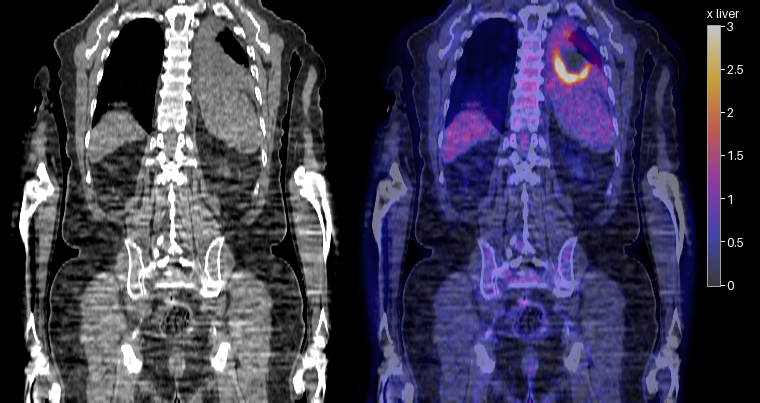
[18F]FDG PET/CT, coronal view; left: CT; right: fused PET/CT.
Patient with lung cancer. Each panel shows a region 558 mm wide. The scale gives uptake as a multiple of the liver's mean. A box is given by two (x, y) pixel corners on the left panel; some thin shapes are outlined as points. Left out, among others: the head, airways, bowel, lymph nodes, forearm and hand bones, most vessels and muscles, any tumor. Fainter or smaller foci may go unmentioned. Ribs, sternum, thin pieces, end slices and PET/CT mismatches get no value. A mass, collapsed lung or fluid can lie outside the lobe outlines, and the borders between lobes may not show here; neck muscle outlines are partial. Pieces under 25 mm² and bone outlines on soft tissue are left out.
The plane lies in the back part of the trunk.
Structures:
- Left kidney: (218, 159)-(228, 174)
- Liver: (89, 112)-(145, 161); here 1.0 times the whole liver's mean
- Right lower lobe: (98, 19)-(163, 108) and (147, 109)-(152, 130); mean uptake 0.3 times the liver's
- Spleen: (199, 84)-(259, 152); mean uptake 0.8 times the liver's
- Left deep back muscles: (177, 172)-(217, 249) and (186, 0)-(206, 5); mean uptake 0.4 times the liver's
- Right deep back muscles: (128, 178)-(167, 252) and (155, 0)-(175, 11); mean uptake 0.3 times the liver's
- Left gluteus maximus: (228, 269)-(270, 402); mean uptake 0.3 times the liver's
- Right gluteus maximus: (81, 272)-(124, 402); mean uptake 0.4 times the liver's
- Left gluteus medius: (221, 247)-(237, 280); mean uptake 0.3 times the liver's
- Right gluteus medius: (113, 247)-(127, 280); mean uptake 0.4 times the liver's
- Left ilium: (204, 237)-(223, 296); mean uptake 0.7 times the liver's
- Left ischium: (211, 341)-(229, 371); mean uptake 0.3 times the liver's
- Left hip bone: (210, 328)-(217, 336)
- Right ilium: (125, 241)-(143, 299); mean uptake 0.7 times the liver's
- Right ischium: (121, 344)-(141, 374); mean uptake 0.5 times the liver's
- Right hip bone: (132, 331)-(138, 340)
- Sacrum: (142, 256)-(205, 293); mean uptake 0.8 times the liver's
- Left humerus: (295, 169)-(307, 190); mean uptake 0.2 times the liver's
- Right humerus: (34, 162)-(53, 196); mean uptake 0.1 times the liver's
- Left scapula: outline (233, 0) (238, 0) (239, 5) (242, 6) (243, 9) (248, 9) (256, 24) (259, 25) (257, 40) (260, 44) (267, 44) (269, 52) (265, 52) (260, 44) (257, 43) (256, 25) (251, 21) (249, 16) (246, 15) (245, 11) (240, 11) (240, 6) (236, 5)
- Right scapula: outline (114, 6) (116, 6) (116, 11) (113, 12) (113, 15) (108, 16) (108, 21) (104, 21) (103, 24) (100, 25) (97, 49) (91, 53) (89, 58) (87, 58) (87, 50) (91, 50) (97, 43) (98, 25) (106, 18) (110, 9) (112, 12) (113, 11)
- Vertebrae (parts of 15 levels): (178, 0)-(184, 2) and (166, 3)-(204, 15) and (167, 16)-(192, 33) and (168, 37)-(189, 52) and (166, 53)-(188, 65) and (166, 66)-(189, 80) and (161, 78)-(187, 96) and (159, 94)-(187, 111) and (158, 112)-(184, 130) and (157, 134)-(163, 146) and (177, 134)-(184, 146) and outline (177, 150) (180, 150) (182, 155) (187, 156) (188, 159) (195, 159) (195, 165) (179, 165) (176, 169) (180, 178) (179, 183) (173, 180) (172, 177) (169, 177) (163, 183) (163, 169) (160, 165) (146, 165) (147, 159) (154, 159) (158, 153) (163, 153) (163, 165) (167, 166) (168, 162) (173, 162) (173, 165) (176, 166) (178, 161) and (180, 172)-(185, 183) and (155, 175)-(160, 183) and (169, 184)-(174, 202) and (169, 206)-(173, 221) and (169, 222)-(175, 240) and (158, 237)-(162, 243) and (169, 241)-(182, 252) and (155, 250)-(158, 255); mean uptake 0.9 times the liver's
- Right ribs: (119, 12)-(154, 24) and (156, 16)-(162, 18) and (166, 28)-(168, 36) and (109, 31)-(118, 40) and (101, 50)-(108, 61) and (97, 72)-(102, 83) and (91, 100)-(95, 115) and (85, 131)-(88, 146) and (150, 137)-(155, 149) and (87, 172)-(88, 183)
- Left ribs: (213, 3)-(232, 18) and (191, 19)-(198, 27) and (235, 28)-(244, 36) and (189, 34)-(192, 40) and (247, 47)-(254, 58) and (251, 66)-(257, 80) and (256, 87)-(261, 102) and (260, 119)-(264, 133) and (186, 137)-(192, 149) and (262, 150)-(266, 165) and (255, 184)-(258, 193)
An area of increased uptake lies in the chest, left of the midline, covering (199, 47)-(237, 83); peak above 3 times the liver's mean, the top of the scale. Focal uptake in the chest, left of the midline, at (210, 31)-(220, 40): peak uptake 1.6 times the liver's mean.